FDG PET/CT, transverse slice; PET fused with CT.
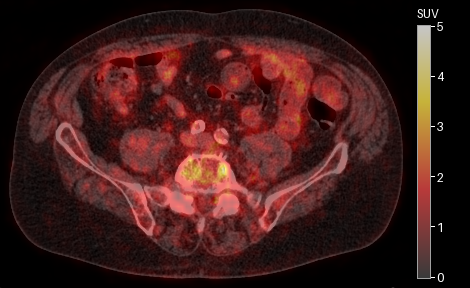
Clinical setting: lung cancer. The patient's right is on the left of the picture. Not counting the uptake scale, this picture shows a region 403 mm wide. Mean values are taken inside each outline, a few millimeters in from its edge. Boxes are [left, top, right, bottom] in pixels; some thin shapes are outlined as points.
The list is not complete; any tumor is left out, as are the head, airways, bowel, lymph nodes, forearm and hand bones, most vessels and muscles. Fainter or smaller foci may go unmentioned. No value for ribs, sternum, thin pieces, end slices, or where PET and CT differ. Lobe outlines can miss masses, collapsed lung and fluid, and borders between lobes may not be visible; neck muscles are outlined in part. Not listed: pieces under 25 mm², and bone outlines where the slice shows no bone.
The slice passes through the pelvis.
| Structure | Location | Uptake |
|---|---|---|
| left common iliac artery | [214, 128, 228, 144] | - |
| right common iliac artery | [191, 120, 203, 133] | - |
| left common iliac vein | [197, 134, 214, 148] | - |
| right common iliac vein | [180, 131, 196, 145] | - |
| left deep back muscles | [211, 219, 257, 253] | SUVmean about 0.7 |
| right deep back muscles | [158, 216, 196, 253] | SUVmean about 0.7 |
| left gluteus medius | [281, 176, 337, 221] | SUVmean about 0.6 |
| right gluteus medius | outline 58,153 66,154 84,173 116,191 130,208 131,218 121,218 69,190 61,178 | SUVmean about 0.6 |
| left psoas | [241, 133, 288, 176] | SUVmean about 0.9 |
| left iliacus | [275, 180, 291, 187] | - |
| right psoas | [121, 129, 171, 168] | SUVmean about 1.1 |
| right iliacus | outline 92,156 114,163 133,178 124,179 106,172 95,162 | - |
| left ilium | outline 341,140 347,143 347,161 342,170 324,176 292,196 273,227 261,229 258,219 266,210 264,202 267,196 313,176 | SUVmean about 1.1 |
| right ilium | outline 63,122 71,125 86,155 104,173 124,182 139,183 146,207 154,219 151,235 138,225 131,205 120,189 75,159 58,141 55,133 | SUVmean about 1.1 |
| sacrum | [144, 186, 188, 207] and [246, 193, 260, 207] | SUVmean about 1.3 |
| vertebra | [175, 154, 246, 193] and [214, 202, 234, 218] and [175, 205, 191, 213] | SUVmean about 2.4 |